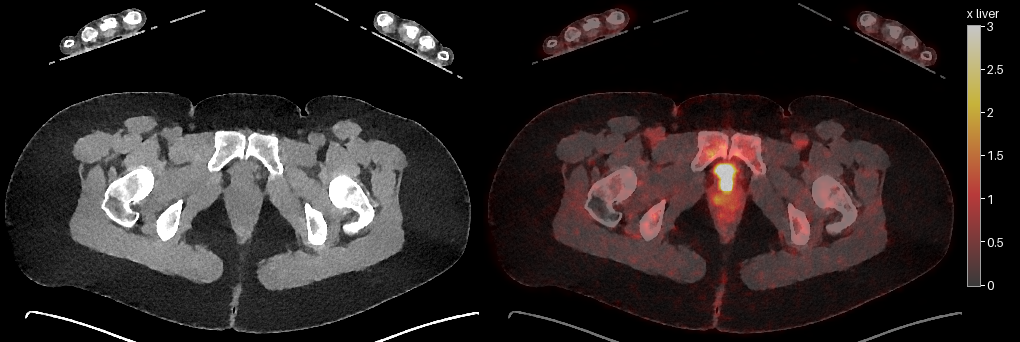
18F-FDG PET/CT, transverse slice; left: CT; right: fused PET/CT.
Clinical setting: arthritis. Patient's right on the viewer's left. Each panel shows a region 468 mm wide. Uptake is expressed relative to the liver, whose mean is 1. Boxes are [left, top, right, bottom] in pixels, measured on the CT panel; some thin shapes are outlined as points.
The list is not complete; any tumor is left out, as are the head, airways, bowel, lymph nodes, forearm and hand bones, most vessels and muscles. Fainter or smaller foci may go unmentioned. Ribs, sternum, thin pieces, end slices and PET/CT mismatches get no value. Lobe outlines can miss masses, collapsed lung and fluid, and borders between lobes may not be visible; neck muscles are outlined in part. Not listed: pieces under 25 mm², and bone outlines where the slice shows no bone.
Pelvis.
Urinary bladder, [230, 161, 258, 179], peak above 3 times the liver's mean, the top of the scale. The right femoral artery is at [164, 130, 170, 135]. Left gluteus maximus, [263, 217, 400, 289], mean uptake 0.2 times the liver's. Right gluteus maximus, outline 87,213 104,224 147,241 203,251 216,261 217,275 210,280 194,280 87,243 78,232 81,219, mean uptake 0.2 times the liver's. The left iliopsoas is at [328, 144, 359, 176], mean uptake 0.2 times the liver's. The right iliopsoas is at [127, 137, 159, 163], mean uptake 0.2 times the liver's. Left pubic bone, [245, 133, 283, 175], mean uptake 0.9 times the liver's. Left ischium, [305, 203, 327, 245], mean uptake 0.6 times the liver's. Right pubic bone, [207, 130, 244, 172], mean uptake 1.0 times the liver's. Right ischium, [156, 201, 182, 240], mean uptake 0.7 times the liver's. The left femur is at [328, 175, 374, 232], mean uptake 0.4 times the liver's. The right femur is at [101, 166, 154, 226], mean uptake 0.3 times the liver's.